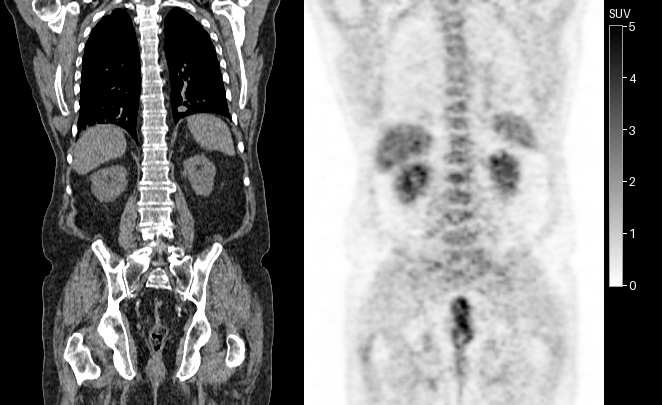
FDG PET/CT, coronal reformat; left: CT; right: PET, darker meaning more uptake.
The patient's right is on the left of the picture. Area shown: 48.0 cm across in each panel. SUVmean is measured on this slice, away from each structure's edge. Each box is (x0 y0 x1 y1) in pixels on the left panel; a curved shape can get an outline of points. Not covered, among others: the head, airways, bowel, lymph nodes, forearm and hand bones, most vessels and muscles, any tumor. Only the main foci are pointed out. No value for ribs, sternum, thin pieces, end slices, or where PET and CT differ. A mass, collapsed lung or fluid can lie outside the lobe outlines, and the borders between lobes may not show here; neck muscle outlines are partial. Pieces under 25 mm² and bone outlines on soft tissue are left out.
The plane lies in the back part of the trunk.
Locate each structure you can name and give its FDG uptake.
The left kidney is at (183 154 215 196), SUVmean about 3.1. Right kidney (90 165 126 200): SUVmean about 3.2. Liver (73 126 125 173): SUVmean about 2.5. Left lower lobe, (166 51 229 123), SUVmean about 0.7. The right lower lobe is at (78 62 140 140), SUVmean about 0.7. The left upper lobe is at (164 7 218 68), SUVmean about 0.6. Right upper lobe (80 9 138 91): SUVmean about 0.6. Spleen, (187 114 234 155), SUVmean about 2.0. The aorta is at (161 54 165 65). Left gluteus maximus (248 321 261 351): SUVmean about 1.1. Left gluteus medius (211 251 256 333): SUVmean about 1.0. Right gluteus medius (63 247 99 336): SUVmean about 1.0. Left gluteus minimus at (211 317 216 321). Right gluteus minimus at (86 315 99 329) and (100 294 104 303). The left psoas is at (175 187 193 243), SUVmean about 1.1. Right psoas (120 189 136 246): SUVmean about 1.3. The left ilium, acetabulum and ischium are at outline 214,242 220,244 221,250 216,260 212,262 207,274 203,307 203,314 209,324 210,335 198,349 199,363 195,372 188,378 180,380 177,373 183,357 184,341 192,323 192,317 197,310 196,304 187,297 194,278 194,262 196,259 202,261 208,251 211,250, SUVmean about 1.0. Right ilium, acetabulum and ischium, outline 95,240 100,240 108,251 112,268 121,259 123,261 120,275 126,295 118,302 118,312 127,337 130,366 134,373 130,380 119,374 119,371 115,368 114,360 112,359 114,351 106,344 98,331 100,321 108,308 109,287 106,274 91,246, SUVmean about 1.0. Sacrum, (169 257 193 297) and (122 255 148 295) and (145 268 170 290), SUVmean about 1.7. Right clavicle at (84 0 90 1). Left femur (225 334 243 368): SUVmean about 0.4. Right femur, (64 332 99 383), SUVmean about 0.6. Left humerus at (237 0 250 8). Right humerus (32 0 60 21): SUVmean about 0.5. Left scapula outline 213,0 232,0 243,9 243,38 239,50 246,89 245,102 242,108 240,108 239,104 241,66 232,26 229,19 223,14 213,12: SUVmean about 0.9. Right scapula (47 2 78 33) and (54 66 67 113): SUVmean about 1.1. Vertebrae (parts of 16 levels) (136 0 158 18) and (139 19 158 31) and (140 30 158 42) and (141 43 157 55) and (141 56 158 68) and (142 69 160 83) and (141 84 162 96) and (142 97 165 111) and (142 114 166 128) and (143 131 165 145) and (142 148 167 164) and (140 167 170 183) and (137 187 172 203) and (138 208 171 224) and (142 227 173 239) and (152 242 154 245) and (168 246 183 256) and (133 247 151 256): SUVmean about 2.2. The right ribs are at (126 4 133 8) and (93 11 103 20) and (134 17 137 21) and (84 28 89 36) and (79 43 83 51) and (76 58 81 66) and (75 71 79 80) and (74 84 78 95) and (75 101 78 111) and (72 126 76 136) and (68 154 70 162) and (67 186 69 192). Left ribs: (162 0 193 10) and (157 15 160 21) and (201 19 209 27) and (211 34 216 40) and (216 45 221 53) and (220 60 224 66) and (223 73 228 83) and (225 90 229 100) and (232 114 236 125) and (239 142 242 151) and (244 176 248 185).
Increased uptake in or close to the left kidney lies at (189 159 193 164); peak SUV 4.7 in this picture. Increased uptake in or close to the right kidney lies at (101 176 106 185), (111 167 115 170) and (115 172 120 175); highest among them: peak SUV 4.8 in this picture.
Further areas of uptake in the abdomen or pelvis: (153 315 163 331) and (154 300 162 308); highest among them: peak over SUV 5, where the scale ends.